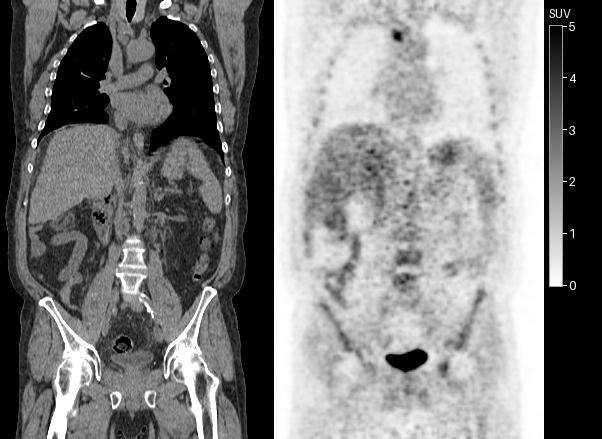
[18F]FDG PET/CT, coronal view; left: CT; right: PET, darker meaning more uptake.
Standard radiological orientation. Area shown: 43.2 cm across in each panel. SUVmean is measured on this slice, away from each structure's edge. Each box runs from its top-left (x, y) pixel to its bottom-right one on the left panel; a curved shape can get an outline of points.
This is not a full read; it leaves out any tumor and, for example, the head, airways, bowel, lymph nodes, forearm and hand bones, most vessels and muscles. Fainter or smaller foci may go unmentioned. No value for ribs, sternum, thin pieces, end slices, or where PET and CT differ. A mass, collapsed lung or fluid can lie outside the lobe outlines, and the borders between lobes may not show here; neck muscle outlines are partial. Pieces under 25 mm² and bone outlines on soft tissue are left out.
The plane lies in the middle of the trunk.
Outlined structures:
- Left adrenal gland: (153, 188) to (164, 202)
- Urinary bladder: (111, 349) to (152, 369); peak over SUV 5, where the scale ends
- Liver: (27, 126) to (115, 224) and (121, 146) to (128, 162); SUVmean about 2.4
- Left lower lobe: (151, 98) to (223, 158); SUVmean about 0.5
- Right lower lobe: (38, 90) to (108, 140); SUVmean about 0.6
- Right middle lobe: (62, 84) to (107, 102); SUVmean about 0.6
- Left upper lobe: (151, 17) to (212, 106); SUVmean about 0.4
- Right upper lobe: (53, 23) to (110, 89); SUVmean about 0.5
- Pancreas: (173, 189) to (179, 192)
- Spleen: outline (180, 139) (195, 143) (219, 184) (221, 207) (216, 213) (208, 209) (199, 190) (203, 180) (189, 172) (186, 166) (188, 158) (176, 143); SUVmean about 1.9
- Stomach: (162, 144) to (185, 177) and (154, 150) to (161, 158); SUVmean about 1.8
- Left thyroid lobe: (132, 0) to (145, 22); SUVmean about 1.7
- Right thyroid lobe: (116, 0) to (125, 18); SUVmean about 1.3
- Myocardium: (157, 103) to (171, 121)
- Left atrium: (114, 90) to (160, 123); SUVmean about 1.7
- Right atrium: (116, 114) to (120, 119)
- Aorta: (131, 176) to (145, 230) and (126, 41) to (154, 63); SUVmean about 2.1
- Left iliac artery: outline (141, 293) (148, 296) (151, 307) (155, 311) (157, 322) (155, 322) (152, 318) (151, 313) (147, 310) (145, 304) (140, 301) (139, 296); SUVmean about 1.8
- Left iliac vein: (128, 298) to (142, 310) and (153, 326) to (162, 342); SUVmean about 1.8
- Right iliac vein: outline (115, 285) (118, 285) (117, 301) (110, 311) (106, 335) (102, 335) (102, 321) (108, 309) (110, 293); SUVmean about 1.6
- Inferior vena cava: (112, 158) to (123, 202) and (114, 206) to (124, 237) and (113, 114) to (126, 145); SUVmean about 2.2
- Pulmonary artery: (104, 66) to (152, 89); SUVmean about 1.6
- Left gluteus medius: (208, 298) to (229, 365); SUVmean about 1.3
- Right gluteus medius: (27, 317) to (48, 370); SUVmean about 1.2
- Left gluteus minimus: (199, 311) to (215, 367); SUVmean about 1.1
- Right gluteus minimus: (44, 311) to (61, 363); SUVmean about 1.5
- Left iliopsoas: outline (151, 251) (155, 253) (162, 275) (178, 300) (180, 315) (184, 314) (192, 305) (194, 298) (200, 293) (198, 305) (193, 316) (178, 335) (171, 340) (165, 339) (152, 303) (151, 283) (149, 282) (151, 277); SUVmean about 1.1
- Right iliopsoas: outline (111, 246) (115, 251) (115, 260) (106, 309) (101, 317) (95, 339) (92, 342) (86, 342) (65, 322) (57, 310) (57, 306) (69, 315) (73, 315) (77, 319) (81, 318) (88, 289) (96, 274) (107, 262); SUVmean about 1.1
- Left ilium and acetabulum: outline (204, 287) (211, 287) (214, 289) (215, 294) (202, 311) (197, 328) (195, 342) (200, 354) (186, 354) (177, 359) (175, 363) (172, 361) (168, 366) (167, 378) (165, 378) (163, 374) (165, 351) (169, 343) (179, 337) (194, 316); SUVmean about 2.1
- Left inferior pubic (ischiopubic) ramus: (144, 390) to (155, 408); SUVmean about 2.2
- Right ilium and acetabulum: outline (44, 296) (50, 296) (54, 307) (65, 324) (81, 340) (93, 347) (99, 358) (99, 380) (96, 378) (93, 368) (88, 367) (83, 361) (65, 359) (63, 355) (65, 343) (62, 332) (53, 315) (39, 303); SUVmean about 2.1
- Right inferior pubic (ischiopubic) ramus: (110, 390) to (120, 408); SUVmean about 1.9
- Left clavicle: (160, 0) to (170, 7)
- Right clavicle: (94, 0) to (102, 3)
- Left femur: (173, 353) to (217, 438); SUVmean about 1.1
- Right femur: (47, 356) to (91, 438); SUVmean about 1.0
- Vertebrae (parts of three levels): (127, 238) to (137, 243) and (119, 248) to (145, 267) and (116, 272) to (144, 292); SUVmean about 3.2
- Right ribs: (84, 21) to (95, 27) and (69, 34) to (75, 40) and (62, 49) to (66, 53) and (53, 60) to (59, 67) and (50, 73) to (54, 80) and (45, 88) to (50, 97) and (44, 105) to (49, 113) and (38, 122) to (43, 130) and (31, 139) to (36, 147) and (27, 163) to (31, 172)
- Left ribs: (168, 15) to (179, 20) and (189, 24) to (195, 31) and (200, 41) to (206, 48) and (208, 54) to (212, 63) and (210, 69) to (215, 76) and (213, 84) to (217, 93) and (215, 103) to (220, 113) and (216, 122) to (221, 132) and (222, 143) to (226, 151) and (226, 167) to (229, 173) and (226, 195) to (229, 203)
Focal uptake in the chest, right of the midline, at (119, 30) to (127, 40): peak over SUV 5, where the scale ends.